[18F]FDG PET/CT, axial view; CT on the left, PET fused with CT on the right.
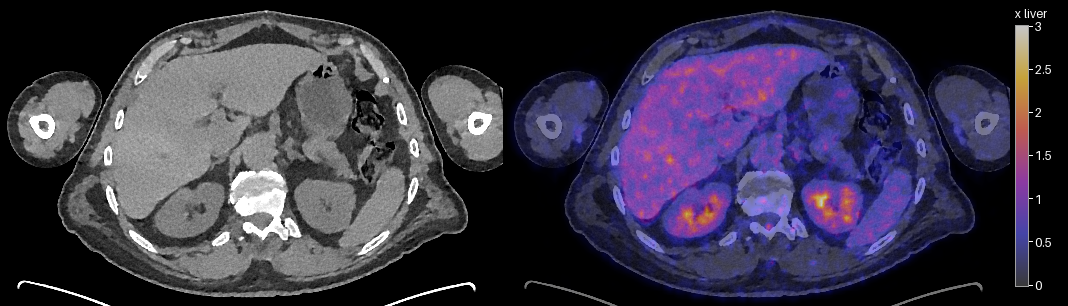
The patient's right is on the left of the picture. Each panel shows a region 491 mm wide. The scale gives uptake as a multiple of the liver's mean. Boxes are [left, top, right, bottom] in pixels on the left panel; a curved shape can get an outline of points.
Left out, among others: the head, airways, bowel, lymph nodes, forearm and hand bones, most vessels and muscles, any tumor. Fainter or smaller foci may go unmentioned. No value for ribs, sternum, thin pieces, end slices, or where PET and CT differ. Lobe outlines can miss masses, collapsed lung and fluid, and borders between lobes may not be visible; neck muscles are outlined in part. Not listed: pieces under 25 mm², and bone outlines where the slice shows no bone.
Abdomen.
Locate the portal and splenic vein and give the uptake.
At [197, 110, 228, 133] and [303, 142, 315, 159]; mean uptake 0.7 times the liver's.
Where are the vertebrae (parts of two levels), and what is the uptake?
At [231, 172, 251, 188] and [262, 172, 282, 180] and [229, 186, 287, 239]; mean uptake 0.7 times the liver's.
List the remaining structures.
Left kidney: [295, 179, 357, 231]; mean uptake 1.4 times the liver's
Pancreas: [307, 131, 351, 176]; mean uptake 0.6 times the liver's
Right humerus: [29, 113, 54, 138]; mean uptake 0.2 times the liver's
Inferior vena cava: [210, 133, 239, 156]; mean uptake 1.0 times the liver's
Left deep back muscles: [268, 240, 336, 276]; mean uptake 0.2 times the liver's
Right adrenal gland: [210, 157, 225, 168]
Left humerus: [468, 111, 492, 133]; mean uptake 0.2 times the liver's
Right deep back muscles: [186, 240, 256, 274]; mean uptake 0.2 times the liver's
Left ribs: [397, 104, 407, 125] and [411, 140, 418, 157] and [408, 178, 418, 203] and [287, 220, 302, 238] and [357, 232, 387, 254]
Left adrenal gland: [286, 143, 305, 161]
Liver: [114, 43, 325, 218]; here 1.0 times the whole liver's mean
Right ribs: [134, 72, 145, 85] and [115, 110, 122, 129] and [105, 147, 111, 165] and [106, 187, 117, 216] and [131, 232, 157, 253] and [213, 232, 228, 245]
Aorta: [243, 136, 275, 168]; mean uptake 0.7 times the liver's
Spleen: [341, 169, 404, 247]; mean uptake 0.8 times the liver's
Stomach: [298, 60, 352, 135]; mean uptake 0.5 times the liver's
Right kidney: [154, 183, 223, 238]; mean uptake 1.2 times the liver's
On PET there is increased uptake at [306, 194, 320, 207], in or next to the left kidney (peak above 3 times the liver's mean, the top of the scale). On PET there is increased uptake at [177, 211, 183, 218] and [198, 209, 204, 217], in or next to the right kidney (brightest of these: peak uptake 2.5 times the liver's mean).